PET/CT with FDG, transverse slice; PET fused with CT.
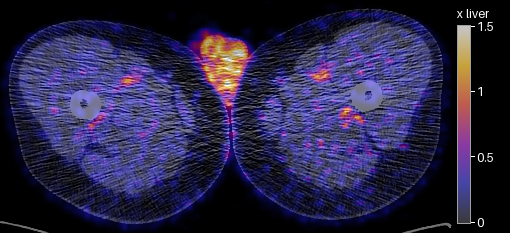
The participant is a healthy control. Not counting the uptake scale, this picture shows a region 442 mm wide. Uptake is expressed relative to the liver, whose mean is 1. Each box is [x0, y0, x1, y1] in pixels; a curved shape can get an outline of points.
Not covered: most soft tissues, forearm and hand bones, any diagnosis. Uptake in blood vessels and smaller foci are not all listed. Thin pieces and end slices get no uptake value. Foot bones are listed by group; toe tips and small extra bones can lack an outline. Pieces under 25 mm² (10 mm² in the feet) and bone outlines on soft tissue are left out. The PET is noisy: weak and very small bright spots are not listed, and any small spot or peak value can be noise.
The slice passes through the thighs.
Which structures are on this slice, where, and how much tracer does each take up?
Left femur, [350, 80, 383, 111], mean uptake 0.2 times the liver's. Right femur, [69, 90, 101, 119], mean uptake 0.2 times the liver's.
An area of increased uptake lies between the thighs, covering [199, 33, 249, 93]; peak above 1.5 times the liver's mean, the top of the scale.